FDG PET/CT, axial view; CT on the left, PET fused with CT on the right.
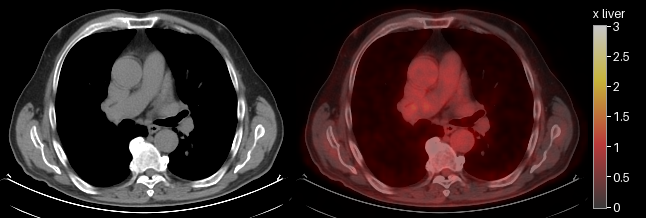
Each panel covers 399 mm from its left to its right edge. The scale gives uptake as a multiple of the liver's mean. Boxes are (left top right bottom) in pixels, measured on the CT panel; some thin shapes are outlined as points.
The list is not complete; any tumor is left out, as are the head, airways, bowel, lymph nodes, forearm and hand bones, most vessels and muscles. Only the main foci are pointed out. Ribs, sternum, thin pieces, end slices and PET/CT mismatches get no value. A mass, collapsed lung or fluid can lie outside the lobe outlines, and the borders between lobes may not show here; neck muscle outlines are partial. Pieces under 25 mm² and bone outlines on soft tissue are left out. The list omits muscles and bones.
The slice passes through the chest.
| Structure | Location | Uptake |
|---|---|---|
| left lower lobe | (168 129 231 179) | mean uptake 0.4 times the liver's |
| right lower lobe | (74 126 146 186) | mean uptake 0.4 times the liver's |
| left upper lobe | (146 29 236 140) | mean uptake 0.2 times the liver's |
| right upper lobe | (55 29 134 167) | mean uptake 0.3 times the liver's |
| aorta | (112 59 141 86) and (154 129 178 152) | mean uptake 0.9 times the liver's |
| pulmonary artery | (108 54 163 119) and (183 119 193 131) | mean uptake 0.9 times the liver's |